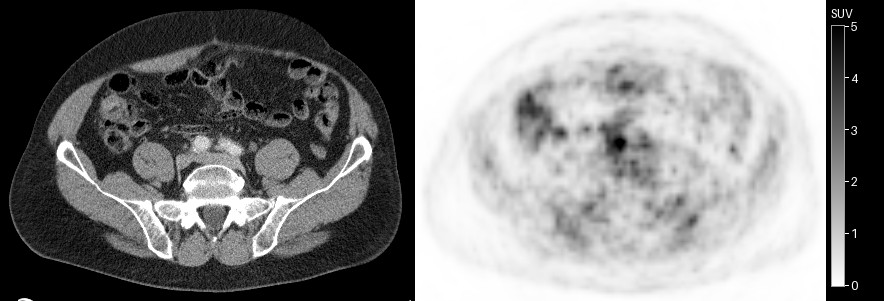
18F-FDG PET/CT, axial view; CT on the left, PET in inverted gray scale on the right.
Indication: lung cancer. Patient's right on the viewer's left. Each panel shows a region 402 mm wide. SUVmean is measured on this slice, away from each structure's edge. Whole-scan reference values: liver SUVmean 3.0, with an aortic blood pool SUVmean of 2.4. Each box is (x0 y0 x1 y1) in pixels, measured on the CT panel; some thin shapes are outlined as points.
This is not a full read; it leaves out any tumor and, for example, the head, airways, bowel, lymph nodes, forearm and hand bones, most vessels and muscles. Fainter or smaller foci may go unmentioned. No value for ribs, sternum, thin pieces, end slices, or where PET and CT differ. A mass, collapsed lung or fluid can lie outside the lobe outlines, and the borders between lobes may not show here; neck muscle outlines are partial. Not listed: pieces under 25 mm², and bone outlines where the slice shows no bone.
Pelvis.
The left iliac artery is at (226 140 243 154). Right iliac artery, (192 137 209 151), no mean, as the focus overlaps it. The left iliac vein is at (204 154 242 168), SUVmean 2.1, below the liver. Right common iliac vein at (175 160 184 168). Left deep back muscles (220 229 249 262): SUVmean 0.8. Right deep back muscles, (175 229 208 264), SUVmean 1.0. Left gluteus maximus, (280 231 330 255), SUVmean 0.8. The right gluteus maximus is at (101 232 146 256), SUVmean 0.8. Left gluteus medius (283 163 368 236): SUVmean 0.8. Right gluteus medius outline 58,163 101,197 128,212 142,229 142,238 130,238 73,207 58,188 55,178: SUVmean 0.8. The left iliopsoas is at (255 140 350 194), SUVmean 1.0. Right psoas, (135 143 171 181), SUVmean 1.0. Right iliacus, (103 174 153 198), SUVmean 0.9. Left ilium, outline 358,135 370,143 368,158 326,190 290,210 277,231 273,248 254,258 252,239 274,210 278,197 299,199 328,185 343,167, SUVmean 1.9. Right ilium, outline 63,140 71,143 86,171 107,191 124,199 148,200 171,242 171,258 161,258 150,250 143,228 128,207 98,190 58,158 57,149, SUVmean 1.8. The sacrum is at (154 192 274 230), SUVmean 2.0. Vertebra (183 165 243 190): SUVmean 2.5.
A focus of increased uptake lies at the edge of the right iliac artery, at (199 138 209 149); peak above SUV 5, the top of the scale.